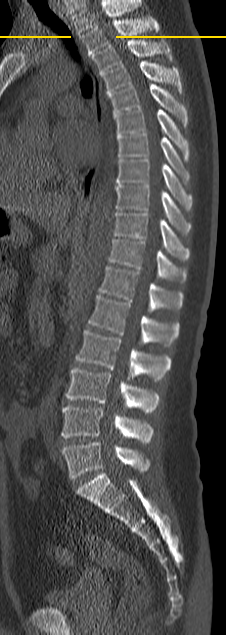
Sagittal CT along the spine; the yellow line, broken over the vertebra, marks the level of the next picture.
The line runs through the body of T2.
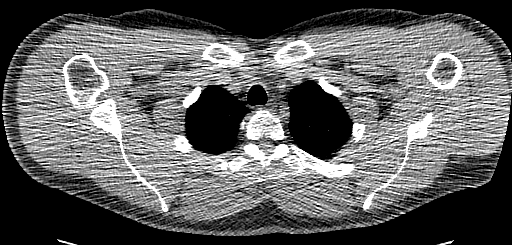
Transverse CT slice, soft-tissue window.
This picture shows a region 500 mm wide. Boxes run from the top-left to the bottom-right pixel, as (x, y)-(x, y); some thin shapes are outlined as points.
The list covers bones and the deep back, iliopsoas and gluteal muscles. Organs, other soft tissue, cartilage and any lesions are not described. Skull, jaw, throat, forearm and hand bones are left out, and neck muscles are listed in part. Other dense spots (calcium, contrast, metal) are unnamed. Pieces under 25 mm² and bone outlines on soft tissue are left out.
| Structure | Location |
|---|---|
| T2 vertebra | (246, 114)-(283, 139) and outline (251, 143) (251, 147) (256, 148) (264, 157) (270, 156) (274, 151) (287, 150) (287, 152) (263, 166) (259, 159) (254, 158) (244, 150) (244, 146) |
| part of T3 | (286, 156)-(302, 170) and (229, 157)-(243, 169) and (275, 145)-(287, 150) |
| left 1st rib | (320, 79)-(340, 96) |
| left 2nd rib | (352, 125)-(364, 141) |
| left 3rd rib | outline (291, 146) (323, 162) (350, 165) (351, 169) (336, 176) (318, 172) (305, 166) |
| right 1st rib | (183, 88)-(199, 107) |
| right 2nd rib | (175, 137)-(191, 152) |
| right 3rd rib | (216, 161)-(228, 168) |
| left clavicle | (275, 40)-(314, 64) |
| right clavicle | (201, 43)-(243, 65) |
| left humerus | (426, 53)-(462, 90) |
| right humerus | (63, 54)-(109, 108) |
| left scapula | outline (427, 112) (432, 113) (432, 118) (425, 136) (409, 145) (400, 171) (388, 185) (381, 187) (397, 172) (403, 161) (408, 127) and (364, 194)-(373, 208) |
| right scapula | outline (106, 99) (114, 101) (127, 160) (152, 187) (144, 184) (133, 173) (124, 159) (118, 140) (97, 127) (92, 121) (90, 117) (92, 109) and (156, 192)-(166, 210) |
| left deep back muscles | (271, 162)-(307, 199) |
| right deep back muscles | (224, 159)-(260, 199) |